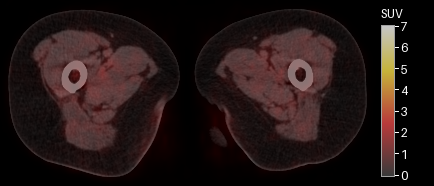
FDG PET/CT, axial view; PET fused with CT.
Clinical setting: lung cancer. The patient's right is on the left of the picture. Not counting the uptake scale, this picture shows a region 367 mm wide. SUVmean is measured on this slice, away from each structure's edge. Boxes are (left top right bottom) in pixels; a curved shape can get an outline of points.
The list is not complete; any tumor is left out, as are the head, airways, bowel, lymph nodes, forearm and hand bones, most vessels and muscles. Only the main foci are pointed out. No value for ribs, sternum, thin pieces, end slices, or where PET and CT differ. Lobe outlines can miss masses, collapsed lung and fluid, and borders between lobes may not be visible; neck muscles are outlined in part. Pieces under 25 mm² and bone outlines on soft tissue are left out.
Upper thighs.
Structures:
- Left gluteus maximus: (283 101 316 137); mean SUV 0.7
- Right gluteus maximus: (63 107 113 146); mean SUV 0.6
- Left femur: (288 59 312 90); mean SUV 0.6
- Right femur: (61 60 86 92); mean SUV 0.7